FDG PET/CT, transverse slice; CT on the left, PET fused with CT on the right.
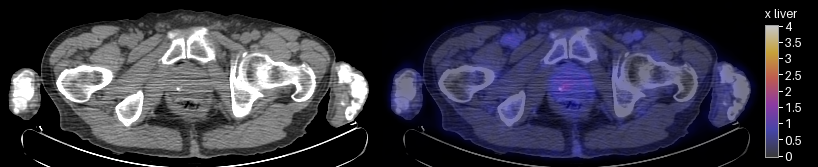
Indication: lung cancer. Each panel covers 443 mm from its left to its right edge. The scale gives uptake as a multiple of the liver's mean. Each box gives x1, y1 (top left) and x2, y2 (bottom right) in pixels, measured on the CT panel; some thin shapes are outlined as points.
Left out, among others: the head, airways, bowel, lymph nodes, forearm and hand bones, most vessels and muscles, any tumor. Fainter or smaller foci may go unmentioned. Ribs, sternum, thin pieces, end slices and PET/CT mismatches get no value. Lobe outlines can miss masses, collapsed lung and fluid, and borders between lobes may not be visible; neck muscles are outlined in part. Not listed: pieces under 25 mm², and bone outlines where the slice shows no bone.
Pelvic level.
The left femoral artery is at x1=251 y1=30 x2=259 y2=39. The right femoral artery is at x1=121 y1=35 x2=127 y2=42. Left femoral vein: x1=239 y1=33 x2=251 y2=43. The left gluteus maximus is at x1=205 y1=104 x2=299 y2=148, mean uptake 0.3 times the liver's. Right gluteus maximus x1=77 y1=108 x2=179 y2=149: mean uptake 0.3 times the liver's. The left iliopsoas is at x1=259 y1=33 x2=288 y2=59, mean uptake 0.3 times the liver's. Right iliopsoas x1=93 y1=42 x2=119 y2=61: mean uptake 0.3 times the liver's. Left acetabulum and ischium, x1=230 y1=63 x2=262 y2=116, mean uptake 0.4 times the liver's. Left pubic bone x1=187 y1=28 x2=214 y2=62: mean uptake 0.6 times the liver's. Right ischium, x1=116 y1=91 x2=142 y2=125, mean uptake 0.5 times the liver's. Right hip bone, x1=162 y1=33 x2=184 y2=64, mean uptake 0.6 times the liver's. Left femur, x1=239 y1=53 x2=315 y2=101, mean uptake 0.2 times the liver's. Right femur, x1=57 y1=65 x2=112 y2=101, mean uptake 0.3 times the liver's.